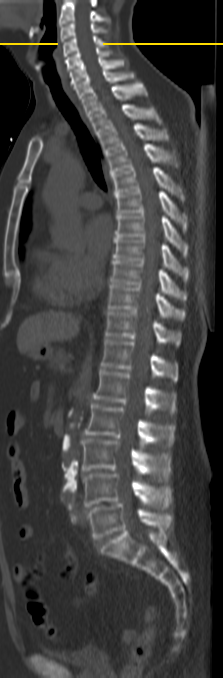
Sagittal CT along the spine; the yellow line, broken over the vertebra, marks the level of the next picture.
The slice is at C4.
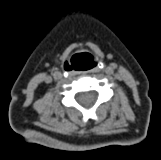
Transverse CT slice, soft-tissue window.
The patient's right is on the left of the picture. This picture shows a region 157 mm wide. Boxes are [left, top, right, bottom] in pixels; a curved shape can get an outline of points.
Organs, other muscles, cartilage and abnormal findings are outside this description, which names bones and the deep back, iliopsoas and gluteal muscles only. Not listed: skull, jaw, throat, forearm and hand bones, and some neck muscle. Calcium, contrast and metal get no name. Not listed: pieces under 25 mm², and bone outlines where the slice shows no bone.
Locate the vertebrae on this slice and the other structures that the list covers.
Anatomy:
- C4 vertebra: [62, 77, 112, 121]